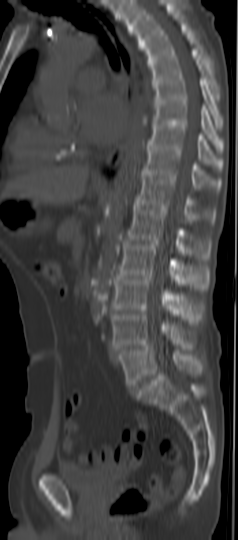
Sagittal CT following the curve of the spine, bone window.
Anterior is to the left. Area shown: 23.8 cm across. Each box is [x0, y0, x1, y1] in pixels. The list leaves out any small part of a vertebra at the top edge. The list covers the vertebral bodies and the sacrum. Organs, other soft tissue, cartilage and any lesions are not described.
Vertebral bodies, top to bottom:
- T3: [108, 0, 122, 11] (only partly shown)
- T4: [122, 3, 142, 26]
- T5: [134, 18, 158, 40]
- T6: [146, 35, 173, 59]
- T7: [152, 55, 180, 79]
- T8: [156, 80, 185, 99]
- T9: [156, 103, 186, 124]
- T10: [151, 125, 185, 149]
- T11: [145, 150, 178, 176]
- T12: [138, 180, 171, 206]
- L1: [130, 210, 162, 240]
- L2: [120, 245, 155, 274]
- L3: [114, 280, 148, 309]
- L4: [112, 315, 147, 344]
- L5: [122, 348, 156, 384]
- Sacrum and coccyx: [137, 375, 214, 504]